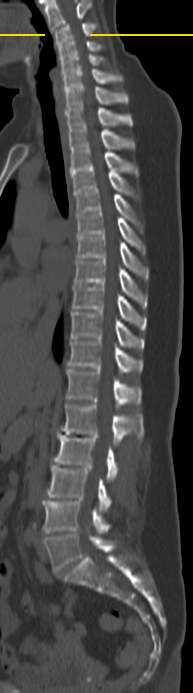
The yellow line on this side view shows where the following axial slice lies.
The slice is at C3.
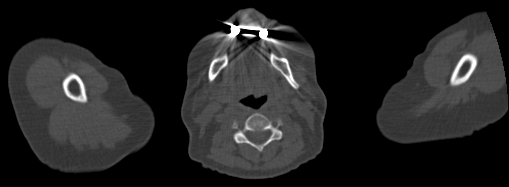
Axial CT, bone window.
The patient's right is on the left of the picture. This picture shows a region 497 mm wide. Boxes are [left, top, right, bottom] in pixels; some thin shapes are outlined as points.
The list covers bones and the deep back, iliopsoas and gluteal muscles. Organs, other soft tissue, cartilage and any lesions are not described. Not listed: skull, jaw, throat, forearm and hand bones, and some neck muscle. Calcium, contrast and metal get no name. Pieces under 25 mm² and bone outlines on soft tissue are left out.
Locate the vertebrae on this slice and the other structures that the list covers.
| Structure | Location |
|---|---|
| C3 vertebra | [232, 114, 282, 151] |
| left humerus | [450, 53, 477, 86] |
| right humerus | [62, 73, 87, 103] |